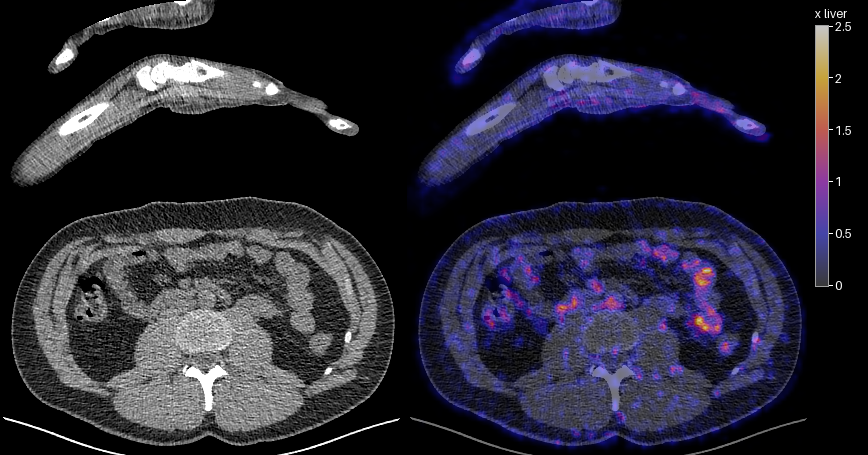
FDG PET/CT, axial slice; CT on the left, PET fused with CT on the right.
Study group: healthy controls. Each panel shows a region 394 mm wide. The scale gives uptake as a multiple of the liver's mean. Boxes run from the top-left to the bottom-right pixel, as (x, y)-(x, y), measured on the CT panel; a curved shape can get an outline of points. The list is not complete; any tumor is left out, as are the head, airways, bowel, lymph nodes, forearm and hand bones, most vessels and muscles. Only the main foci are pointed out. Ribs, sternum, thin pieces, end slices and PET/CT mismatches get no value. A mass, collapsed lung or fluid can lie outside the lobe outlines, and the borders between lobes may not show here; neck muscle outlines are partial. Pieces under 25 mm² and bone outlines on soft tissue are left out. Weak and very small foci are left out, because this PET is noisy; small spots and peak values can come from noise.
The slice passes through the abdomen.
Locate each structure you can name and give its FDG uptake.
| Structure | Location | Uptake |
|---|---|---|
| aorta | (198, 294)-(217, 307) | - |
| inferior vena cava | (176, 300)-(194, 310) | - |
| left deep back muscles | (215, 372)-(296, 427) | mean uptake 0.2 times the liver's |
| right deep back muscles | (118, 375)-(202, 427) | mean uptake 0.1 times the liver's |
| left psoas | (230, 308)-(269, 360) | mean uptake 0.2 times the liver's |
| right psoas | (135, 312)-(177, 365) | mean uptake 0.1 times the liver's |
| vertebra | outline (215, 366) (219, 366) (225, 374) (215, 377) (211, 383) (211, 408) (206, 410) (206, 395) (201, 381) (196, 376) (187, 376) (186, 372) (194, 368) (206, 375) | - |
| left ribs | (346, 332)-(350, 340) and (324, 368)-(331, 373) | - |